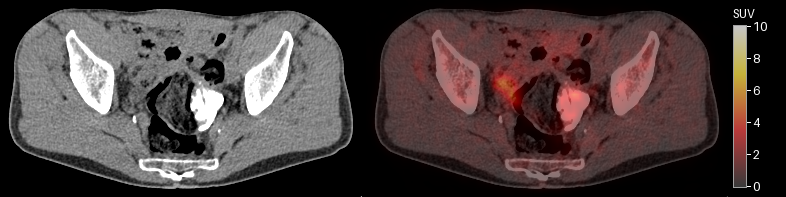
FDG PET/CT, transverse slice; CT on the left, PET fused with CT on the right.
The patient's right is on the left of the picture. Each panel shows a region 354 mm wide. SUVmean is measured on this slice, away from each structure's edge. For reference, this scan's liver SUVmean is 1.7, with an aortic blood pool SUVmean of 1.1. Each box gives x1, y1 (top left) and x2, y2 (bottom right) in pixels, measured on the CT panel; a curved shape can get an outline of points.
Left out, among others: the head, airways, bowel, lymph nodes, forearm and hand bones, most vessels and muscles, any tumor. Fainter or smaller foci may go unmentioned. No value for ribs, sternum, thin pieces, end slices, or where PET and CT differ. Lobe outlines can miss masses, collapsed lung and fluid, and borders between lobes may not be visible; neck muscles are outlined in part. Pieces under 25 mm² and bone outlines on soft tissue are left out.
Pelvis.
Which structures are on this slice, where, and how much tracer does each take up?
[{"structure": "left iliac artery", "location": "x1=231 y1=34 x2=242 y2=55"}, {"structure": "right external iliac artery", "location": "x1=111 y1=25 x2=123 y2=36"}, {"structure": "left external iliac vein", "location": "x1=226 y1=51 x2=237 y2=82"}, {"structure": "right external iliac vein", "location": "x1=120 y1=36 x2=134 y2=62", "uptake": "mean SUV 1.0, below the liver"}, {"structure": "left gluteus maximus", "location": "outline 332,108 336,114 337,132 328,141 272,153 236,172 221,170 224,157 252,134 287,128", "uptake": "mean SUV 0.7"}, {"structure": "right gluteus maximus", "location": "outline 26,106 47,119 119,140 136,160 139,172 132,175 91,156 35,144 23,129", "uptake": "mean SUV 0.6"}, {"structure": "left gluteus medius", "location": "x1=268 y1=37 x2=336 y2=125", "uptake": "mean SUV 0.8"}, {"structure": "right gluteus medius", "location": "x1=20 y1=39 x2=66 y2=119", "uptake": "mean SUV 0.8"}, {"structure": "left gluteus minimus", "location": "outline 304,36 310,37 311,45 302,79 290,96 275,107 275,100 291,75 295,48", "uptake": "mean SUV 1.0"}, {"structure": "right gluteus minimus", "location": "outline 49,33 59,37 63,70 83,104 66,98 52,78 44,56 44,40", "uptake": "mean SUV 1.2"}, {"structure": "left iliopsoas muscle", "location": "x1=238 y1=14 x2=294 y2=67", "uptake": "mean SUV 0.8"}, {"structure": "right iliopsoas muscle", "location": "x1=61 y1=14 x2=119 y2=62", "uptake": "mean SUV 0.9"}, {"structure": "left iliac bone", "location": "x1=244 y1=31 x2=293 y2=115", "uptake": "mean SUV 1.9"}, {"structure": "right iliac bone", "location": "x1=66 y1=31 x2=114 y2=113", "uptake": "mean SUV 1.7"}, {"structure": "sacrum", "location": "x1=140 y1=159 x2=217 y2=179", "uptake": "mean SUV 1.1"}]
Further areas of uptake in the abdomen or pelvis: x1=131 y1=78 x2=149 y2=99; SUV up to 5.0 here.